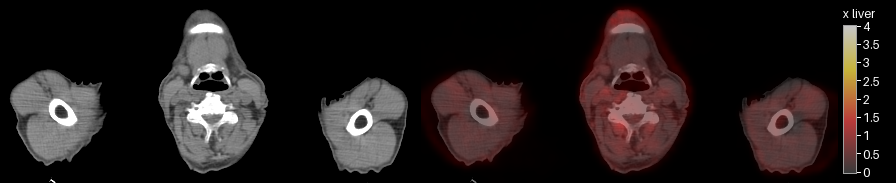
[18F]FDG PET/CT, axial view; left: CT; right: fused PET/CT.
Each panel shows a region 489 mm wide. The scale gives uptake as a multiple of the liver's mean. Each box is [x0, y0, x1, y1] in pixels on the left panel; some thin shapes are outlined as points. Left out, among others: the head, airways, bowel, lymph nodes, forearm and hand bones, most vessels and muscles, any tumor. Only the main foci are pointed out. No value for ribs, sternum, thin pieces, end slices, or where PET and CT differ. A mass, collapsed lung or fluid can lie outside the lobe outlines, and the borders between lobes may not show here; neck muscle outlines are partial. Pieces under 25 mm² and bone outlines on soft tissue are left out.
Level of the middle cervical spine.
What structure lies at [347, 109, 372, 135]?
Left humerus, mean uptake 0.5 times the liver's.
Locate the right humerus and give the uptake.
At [49, 99, 75, 125]; mean uptake 0.3 times the liver's.
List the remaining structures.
Cervical vertebrae (parts of two levels): outline 216,96 224,105 230,104 232,108 226,105 221,113 200,115 211,129 206,140 206,128 199,122 189,121 187,109 193,107 192,103 198,105 207,97 and [224, 112, 236, 117] and [218, 116, 236, 125]; mean uptake 0.5 times the liver's